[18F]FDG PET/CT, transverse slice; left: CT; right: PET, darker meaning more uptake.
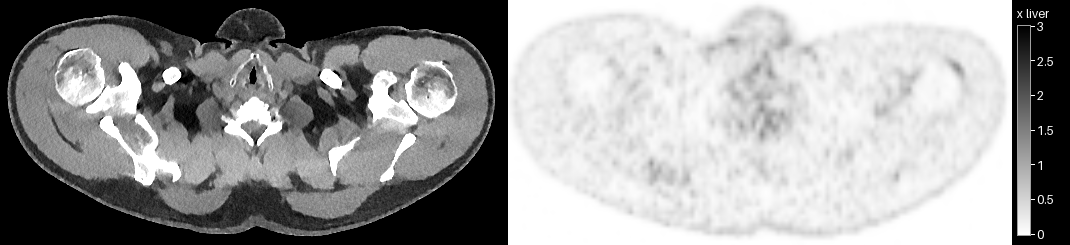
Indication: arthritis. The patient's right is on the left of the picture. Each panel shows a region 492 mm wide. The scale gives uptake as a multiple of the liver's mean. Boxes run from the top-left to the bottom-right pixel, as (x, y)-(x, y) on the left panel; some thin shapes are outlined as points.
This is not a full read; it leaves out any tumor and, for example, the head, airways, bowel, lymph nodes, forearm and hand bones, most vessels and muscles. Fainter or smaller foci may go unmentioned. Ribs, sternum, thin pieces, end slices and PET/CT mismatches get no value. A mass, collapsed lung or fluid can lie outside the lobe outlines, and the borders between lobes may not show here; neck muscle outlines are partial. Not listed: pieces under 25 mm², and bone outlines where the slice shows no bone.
The slice passes through the lower neck.
[{"structure": "left thyroid lobe", "location": "(276, 82)-(281, 90)"}, {"structure": "left deep back muscles (part)", "location": "(263, 135)-(290, 178)", "uptake": "mean uptake 0.2 times the liver's"}, {"structure": "right deep back muscles (part)", "location": "(217, 137)-(247, 173)", "uptake": "mean uptake 0.2 times the liver's"}, {"structure": "left clavicle", "location": "(319, 68)-(341, 87)"}, {"structure": "right clavicle", "location": "(164, 67)-(182, 83)"}, {"structure": "left humerus", "location": "(404, 61)-(456, 116)", "uptake": "mean uptake 0.1 times the liver's"}, {"structure": "right humerus", "location": "(55, 48)-(105, 104)", "uptake": "mean uptake 0.1 times the liver's"}, {"structure": "left scapula", "location": "outline (381, 71) (392, 73) (397, 79) (387, 88) (390, 98) (394, 101) (406, 99) (421, 117) (418, 123) (407, 127) (415, 139) (397, 157) (392, 176) (384, 182) (379, 182) (379, 177) (390, 167) (401, 143) (402, 131) (384, 126) (371, 112) (375, 79) and (332, 137)-(360, 172)", "uptake": "mean uptake 0.3 times the liver's"}, {"structure": "right scapula", "location": "outline (123, 61) (134, 68) (140, 93) (135, 101) (135, 121) (131, 129) (123, 116) (118, 116) (115, 123) (127, 136) (131, 131) (135, 141) (145, 145) (152, 156) (175, 164) (177, 179) (163, 175) (151, 184) (141, 182) (136, 178) (136, 167) (129, 151) (100, 126) (99, 113) (87, 113) (84, 109) (106, 85) (117, 87) (121, 84) (123, 76) (118, 65)", "uptake": "mean uptake 0.4 times the liver's"}, {"structure": "cervical vertebrae (parts of two levels)", "location": "(222, 101)-(280, 144) and (269, 121)-(281, 127) and (262, 127)-(280, 138)", "uptake": "mean uptake 0.9 times the liver's"}]